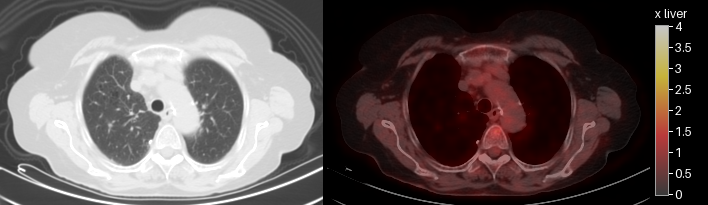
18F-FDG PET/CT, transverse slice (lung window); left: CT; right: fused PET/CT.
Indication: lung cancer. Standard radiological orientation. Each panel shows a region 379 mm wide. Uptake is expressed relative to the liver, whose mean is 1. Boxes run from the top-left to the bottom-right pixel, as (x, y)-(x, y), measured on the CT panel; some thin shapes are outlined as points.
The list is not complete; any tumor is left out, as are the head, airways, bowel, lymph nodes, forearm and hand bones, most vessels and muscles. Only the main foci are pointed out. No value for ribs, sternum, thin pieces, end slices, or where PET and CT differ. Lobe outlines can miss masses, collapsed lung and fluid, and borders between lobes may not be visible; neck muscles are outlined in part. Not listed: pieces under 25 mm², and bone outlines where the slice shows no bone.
The slice passes through the chest.
Upper lobe of the left lung, (184, 57)-(243, 163), about 0.3 x liver. Upper lobe of the right lung, (82, 55)-(158, 165), about 0.3 x liver. Aorta, (161, 83)-(197, 131), about 0.7 x liver. Left paraspinal muscles, (171, 165)-(192, 181), about 0.5 x liver. Right paraspinal muscles (139, 166)-(162, 181): about 0.6 x liver. Left scapula: outline (266, 121) (267, 125) (261, 128) (256, 135) (254, 149) (244, 161) (245, 171) (240, 175) (230, 175) (217, 180) (219, 175) (236, 168) (254, 145) (256, 125). Right scapula: outline (57, 120) (66, 124) (74, 148) (95, 168) (107, 172) (111, 177) (110, 179) (102, 174) (88, 172) (88, 163) (73, 150) (66, 130) (55, 124). Sternum: (133, 45)-(181, 63). Vertebrae (parts of two levels), (156, 125)-(180, 148) and (153, 154)-(162, 158) and outline (180, 156) (182, 159) (170, 169) (167, 176) (161, 167) (152, 159) (154, 157) (170, 160) and (141, 163)-(151, 171), about 1.0 x liver. Right ribs: (86, 49)-(108, 77) and (77, 103)-(81, 119) and (83, 131)-(92, 147) and outline (151, 150) (153, 151) (150, 158) (137, 170) (124, 172) (111, 168) (110, 164) (117, 166) (137, 165). Left ribs: (212, 54)-(234, 74) and (244, 100)-(248, 114) and (237, 130)-(244, 150) and (182, 152)-(219, 170).